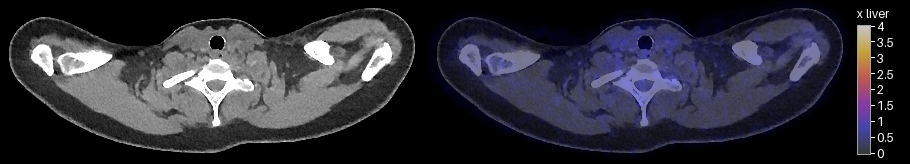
PET/CT with FDG, axial view; CT on the left, PET fused with CT on the right.
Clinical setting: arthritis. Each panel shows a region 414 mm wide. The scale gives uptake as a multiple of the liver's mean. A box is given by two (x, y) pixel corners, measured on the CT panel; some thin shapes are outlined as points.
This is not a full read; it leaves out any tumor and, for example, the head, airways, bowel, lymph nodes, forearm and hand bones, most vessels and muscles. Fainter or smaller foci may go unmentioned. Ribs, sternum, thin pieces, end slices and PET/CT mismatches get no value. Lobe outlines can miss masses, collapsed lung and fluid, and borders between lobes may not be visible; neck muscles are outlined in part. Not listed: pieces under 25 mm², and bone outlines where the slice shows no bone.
The slice passes through the thoracic inlet.
On this slice:
Left thyroid lobe: (217, 30)-(237, 50)
Right thyroid lobe: (198, 32)-(216, 50)
Left deep back muscles: (222, 93)-(250, 119); mean uptake 0.3 times the liver's
Right deep back muscles: (180, 93)-(209, 119); mean uptake 0.3 times the liver's
Left clavicle: (301, 41)-(340, 64); mean uptake 0.2 times the liver's
Right clavicle: (60, 48)-(116, 72); mean uptake 0.3 times the liver's
Left scapula: (360, 39)-(392, 84); mean uptake 0.4 times the liver's
Right scapula: (29, 45)-(53, 80); mean uptake 0.3 times the liver's
Vertebra: outline (204, 67) (230, 70) (235, 79) (253, 85) (251, 90) (232, 89) (226, 94) (217, 108) (219, 126) (212, 126) (211, 105) (192, 86); mean uptake 0.5 times the liver's
Right rib: (163, 70)-(195, 87)